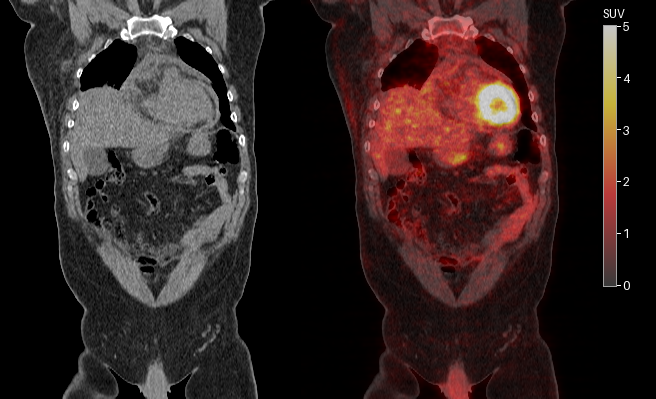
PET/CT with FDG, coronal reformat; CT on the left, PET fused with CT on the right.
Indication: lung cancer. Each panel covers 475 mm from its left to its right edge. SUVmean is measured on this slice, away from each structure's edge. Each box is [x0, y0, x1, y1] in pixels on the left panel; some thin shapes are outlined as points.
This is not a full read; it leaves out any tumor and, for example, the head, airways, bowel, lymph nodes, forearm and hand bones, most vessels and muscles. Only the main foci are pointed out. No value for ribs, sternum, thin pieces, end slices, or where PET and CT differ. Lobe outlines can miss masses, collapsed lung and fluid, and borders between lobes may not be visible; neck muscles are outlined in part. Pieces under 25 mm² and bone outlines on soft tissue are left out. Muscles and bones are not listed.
The plane lies in the front part of the trunk.
Gallbladder [84, 148, 108, 175]: SUVmean 1.2. Liver [70, 88, 183, 181]: SUVmean 1.8. Right middle lobe [81, 69, 129, 89]: SUVmean 0.4. The left upper lobe is at outline 178,37 184,37 188,41 196,43 210,54 224,82 232,128 225,126 221,121 220,101 213,89 213,82 203,72 188,65 180,57 175,44 175,39, SUVmean 0.5. The right upper lobe is at [84, 39, 135, 70], SUVmean 0.5. Stomach [131, 142, 168, 166] and [187, 133, 210, 154]: SUVmean 1.8. Myocardium outline 182,79 195,79 204,84 207,95 212,101 213,113 209,121 191,123 176,110 172,100 172,92: SUVmean 3.7. Right atrium, [121, 69, 139, 104], SUVmean 1.9. Left ventricle [181, 86, 207, 119]: SUVmean 5.0. Right ventricle, [142, 71, 191, 126], SUVmean 1.7. The aorta is at [142, 62, 149, 80]. Pulmonary artery: [166, 69, 174, 70].